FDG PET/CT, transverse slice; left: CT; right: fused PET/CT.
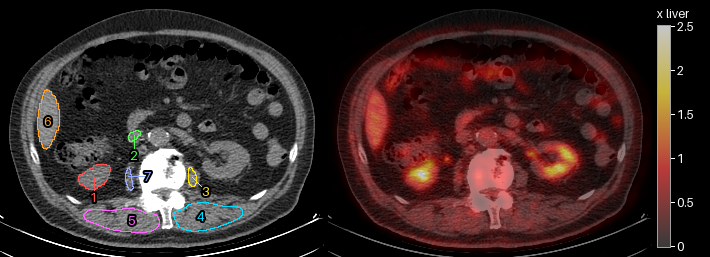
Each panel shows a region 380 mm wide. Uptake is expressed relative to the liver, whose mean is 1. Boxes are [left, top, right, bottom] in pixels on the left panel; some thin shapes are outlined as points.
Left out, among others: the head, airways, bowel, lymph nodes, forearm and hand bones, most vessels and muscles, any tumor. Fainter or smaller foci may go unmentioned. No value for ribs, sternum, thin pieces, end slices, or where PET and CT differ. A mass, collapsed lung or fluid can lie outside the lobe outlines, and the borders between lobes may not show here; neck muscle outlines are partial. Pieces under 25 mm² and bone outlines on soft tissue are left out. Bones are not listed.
The slice passes through the abdomen.
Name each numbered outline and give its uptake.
1: right kidney, mean uptake 1.6 times the liver's
2: inferior vena cava
3: left psoas
4: left deep back muscles, mean uptake 0.4 times the liver's
5: right deep back muscles, mean uptake 0.5 times the liver's
6: liver, here 1.0 times the whole liver's mean
7: right psoas
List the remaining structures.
Left kidney: [202, 140, 250, 179]; mean uptake 1.4 times the liver's
Aorta: [148, 127, 168, 145]; mean uptake 0.7 times the liver's
On PET there is increased uptake at [88, 170, 98, 178], in or next to the right kidney (peak over 2.5 x liver, where the scale ends).